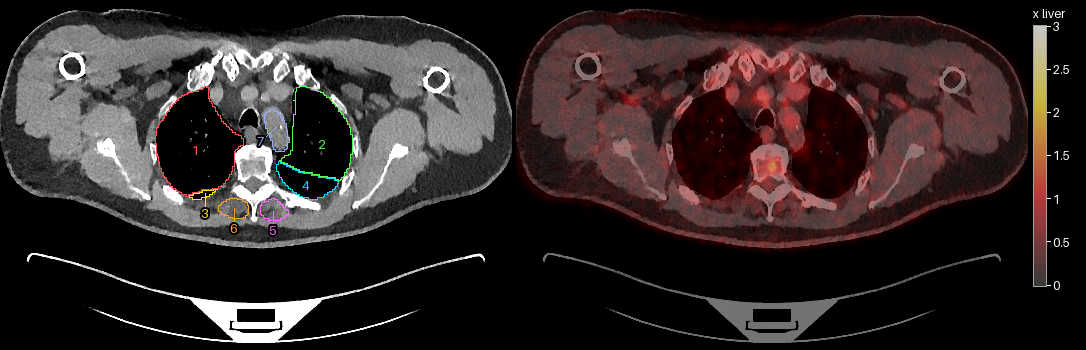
FDG PET/CT, transverse slice; left: CT; right: fused PET/CT.
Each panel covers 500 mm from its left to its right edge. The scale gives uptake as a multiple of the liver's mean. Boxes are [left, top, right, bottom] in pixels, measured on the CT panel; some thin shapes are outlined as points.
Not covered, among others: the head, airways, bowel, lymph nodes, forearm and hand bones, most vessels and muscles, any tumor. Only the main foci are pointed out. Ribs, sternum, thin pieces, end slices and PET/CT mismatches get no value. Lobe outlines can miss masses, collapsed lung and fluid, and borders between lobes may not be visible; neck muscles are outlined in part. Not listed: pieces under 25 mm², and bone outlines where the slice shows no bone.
Thoracic level.
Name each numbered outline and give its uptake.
1: right upper lobe, mean uptake 0.2 times the liver's
2: left upper lobe, mean uptake 0.2 times the liver's
3: right lower lobe
4: left lower lobe, mean uptake 0.2 times the liver's
5: left deep back muscles, mean uptake 0.4 times the liver's
6: right deep back muscles, mean uptake 0.3 times the liver's
7: aorta
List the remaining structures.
Left clavicle: [275, 63, 286, 79]
Right clavicle: [224, 58, 237, 77]
Left humerus: [424, 66, 450, 91]; mean uptake 0.3 times the liver's
Right humerus: [58, 52, 83, 79]; mean uptake 0.1 times the liver's
Left scapula: outline 396,146 406,147 406,156 390,164 374,194 356,208 355,204 364,200 378,185 390,160 391,152
Right scapula: outline 106,140 111,141 115,157 125,170 129,182 148,195 148,200 144,200 133,191 119,166 111,160 104,159 98,153 98,146
Sternum: [237, 48, 277, 66]
Vertebrae (parts of two levels): [236, 147, 269, 182] and [258, 186, 269, 194] and [236, 187, 248, 192] and outline 236,192 248,193 253,198 257,198 262,193 271,192 268,199 261,200 258,203 255,210 255,217 257,218 255,222 252,222 252,207 246,200 236,196; mean uptake 1.0 times the liver's
Right ribs: [188, 53, 220, 91] and [160, 96, 175, 115] and [151, 144, 156, 163] and [164, 185, 182, 203]
Left ribs: [289, 59, 319, 90] and [331, 95, 347, 112] and [352, 136, 357, 157] and [340, 172, 353, 194] and [289, 195, 319, 209]